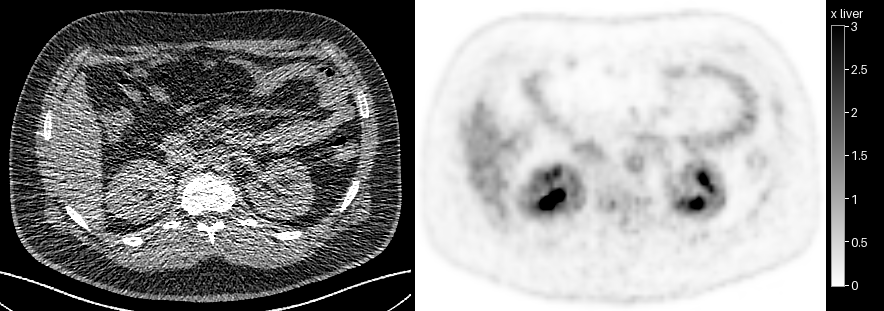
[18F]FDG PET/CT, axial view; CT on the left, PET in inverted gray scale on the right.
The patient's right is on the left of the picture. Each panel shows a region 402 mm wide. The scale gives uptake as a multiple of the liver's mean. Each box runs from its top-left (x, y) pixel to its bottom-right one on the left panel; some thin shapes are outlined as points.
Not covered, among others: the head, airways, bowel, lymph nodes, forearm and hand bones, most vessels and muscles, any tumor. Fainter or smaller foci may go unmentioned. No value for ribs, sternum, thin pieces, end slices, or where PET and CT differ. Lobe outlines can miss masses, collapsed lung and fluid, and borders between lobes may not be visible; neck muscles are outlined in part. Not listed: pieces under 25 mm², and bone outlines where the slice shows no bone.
Abdomen.
[{"structure": "left kidney", "location": "(246, 160) to (313, 219)", "uptake": "mean uptake 1.7 times the liver's"}, {"structure": "right kidney", "location": "(107, 161) to (173, 223)", "uptake": "mean uptake 2.1 times the liver's"}, {"structure": "liver", "location": "(51, 71) to (107, 226)", "uptake": "here 0.9 times the whole liver's mean"}, {"structure": "pancreas", "location": "(183, 118) to (213, 134)"}, {"structure": "aorta", "location": "(211, 154) to (230, 171)", "uptake": "mean uptake 1.0 times the liver's"}, {"structure": "inferior vena cava", "location": "(166, 147) to (193, 166)", "uptake": "mean uptake 0.8 times the liver's"}, {"structure": "left deep back muscles", "location": "(218, 227) to (294, 264)", "uptake": "mean uptake 0.2 times the liver's"}, {"structure": "right deep back muscles", "location": "(119, 232) to (207, 268)", "uptake": "mean uptake 0.2 times the liver's"}, {"structure": "vertebra", "location": "(182, 175) to (234, 215) and (198, 222) to (223, 241)", "uptake": "mean uptake 0.9 times the liver's"}, {"structure": "right ribs", "location": "(44, 115) to (50, 140) and (67, 207) to (87, 229) and (164, 221) to (180, 227) and (124, 238) to (141, 244)"}, {"structure": "left ribs", "location": "(359, 96) to (368, 117) and (341, 181) to (358, 209) and (239, 219) to (255, 225) and (278, 232) to (300, 238)"}]
Increased uptake in or close to the left kidney lies at (265, 196) to (290, 210) and (281, 170) to (299, 193); brightest of these: peak above 3 times the liver's mean, the top of the scale. Increased uptake in or close to the right kidney lies at (119, 168) to (151, 211); peak above 3 times the liver's mean, the top of the scale.